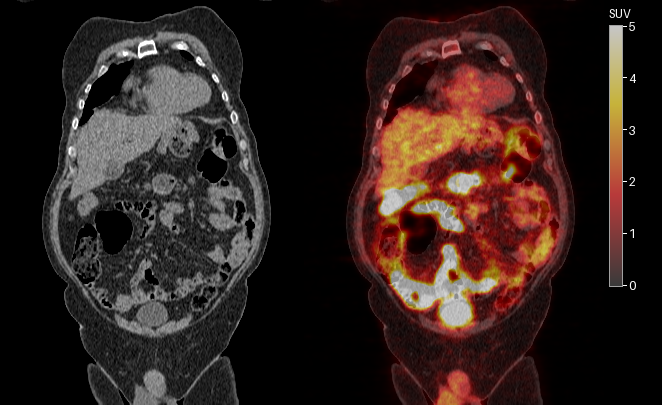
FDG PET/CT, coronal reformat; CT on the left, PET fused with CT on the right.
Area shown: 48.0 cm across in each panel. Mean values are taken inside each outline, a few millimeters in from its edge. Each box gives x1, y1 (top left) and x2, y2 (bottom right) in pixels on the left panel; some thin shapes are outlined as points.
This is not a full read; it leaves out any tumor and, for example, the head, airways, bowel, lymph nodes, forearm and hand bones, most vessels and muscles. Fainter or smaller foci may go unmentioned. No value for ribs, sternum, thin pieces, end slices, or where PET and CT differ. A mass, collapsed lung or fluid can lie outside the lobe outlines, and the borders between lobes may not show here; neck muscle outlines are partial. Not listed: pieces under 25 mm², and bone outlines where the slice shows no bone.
The plane lies in the front part of the trunk.
On this slice:
Urinary bladder: x1=158 y1=317 x2=162 y2=321
Gallbladder: x1=106 y1=161 x2=123 y2=179; SUVmean about 1.9
Liver: x1=68 y1=111 x2=180 y2=200; SUVmean about 2.8
Right middle lobe: outline 115,77 123,77 118,93 109,96 100,104 94,106 91,109 92,113 79,125 84,111 84,103 93,84 98,81 114,79; SUVmean about 0.3
Left upper lobe: x1=180 y1=51 x2=191 y2=59
Right upper lobe: x1=98 y1=62 x2=130 y2=80
Stomach: x1=157 y1=122 x2=197 y2=156; SUVmean about 2.0
Myocardium: x1=176 y1=73 x2=210 y2=108; SUVmean about 1.4
Right atrium: x1=125 y1=82 x2=130 y2=87
Left ventricle: x1=188 y1=84 x2=206 y2=102; SUVmean about 1.5
Right ventricle: x1=140 y1=64 x2=191 y2=115; SUVmean about 1.8
Sternum: x1=138 y1=39 x2=155 y2=57
Right ribs: x1=99 y1=66 x2=103 y2=76 and x1=84 y1=84 x2=90 y2=93 and x1=79 y1=99 x2=83 y2=108 and x1=72 y1=118 x2=77 y2=128 and x1=68 y1=146 x2=71 y2=153
Left ribs: x1=178 y1=43 x2=186 y2=50 and x1=196 y1=58 x2=203 y2=66 and x1=213 y1=75 x2=218 y2=81 and x1=222 y1=92 x2=226 y2=100 and x1=230 y1=111 x2=236 y2=123
On PET there is increased uptake at x1=120 y1=287 x2=171 y2=325, in or next to the urinary bladder (peak over SUV 5, where the scale ends).
Further areas of uptake in the abdomen or pelvis: x1=86 y1=246 x2=191 y2=306, x1=75 y1=184 x2=121 y2=215, x1=109 y1=201 x2=158 y2=231, x1=144 y1=172 x2=175 y2=192 and x1=200 y1=167 x2=209 y2=177; brightest of these: peak over SUV 5, where the scale ends.